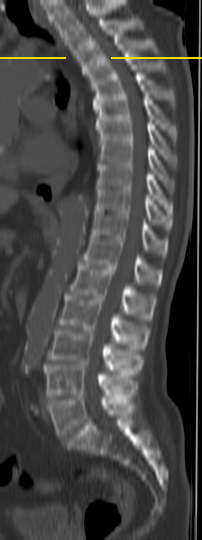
The yellow line on this side view shows where the following axial slice lies.
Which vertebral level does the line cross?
The line runs through the body of T3.
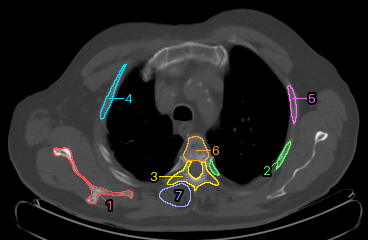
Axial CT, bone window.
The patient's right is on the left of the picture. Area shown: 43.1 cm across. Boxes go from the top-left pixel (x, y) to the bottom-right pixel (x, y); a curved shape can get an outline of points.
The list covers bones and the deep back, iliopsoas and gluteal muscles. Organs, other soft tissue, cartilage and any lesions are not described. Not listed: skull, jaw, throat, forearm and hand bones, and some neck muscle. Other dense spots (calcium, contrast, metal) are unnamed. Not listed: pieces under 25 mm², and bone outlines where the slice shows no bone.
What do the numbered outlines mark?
1: right scapula
2: left 4th rib
3: T4 vertebra
4: right 2nd rib
5: left 3rd rib
6: T3 vertebra
7: right deep back muscles
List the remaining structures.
Left 2nd rib: (244, 43) to (255, 51)
Right 1st rib: (144, 72) to (148, 79)
Right 3rd rib: (100, 145) to (110, 162)
Right 4th rib: (112, 169) to (136, 185) and (169, 157) to (183, 173)
Sternum: (166, 41) to (216, 64)
Left scapula: outline (318, 131) (325, 132) (327, 136) (315, 145) (314, 154) (310, 161) (299, 169) (286, 184) (285, 193) (268, 197) (311, 157) (314, 137)
Left deep back muscles: (198, 185) to (225, 205)